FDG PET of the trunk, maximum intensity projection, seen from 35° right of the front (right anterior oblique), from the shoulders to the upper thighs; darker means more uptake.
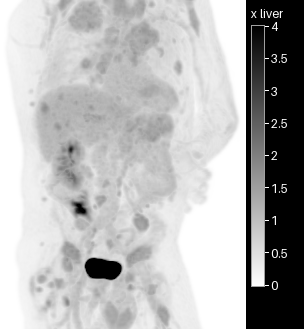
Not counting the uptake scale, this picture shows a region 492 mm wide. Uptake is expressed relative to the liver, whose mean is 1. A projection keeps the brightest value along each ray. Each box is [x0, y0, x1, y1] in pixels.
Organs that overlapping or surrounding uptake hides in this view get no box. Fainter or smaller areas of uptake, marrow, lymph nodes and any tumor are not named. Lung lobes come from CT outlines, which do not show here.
Organs that stand out:
Liver: [34, 85, 141, 167]; projected value about 1.1 x the liver's mean
Right kidney: [49, 136, 88, 194]; peak uptake 3.6 times the liver's mean
Urinary bladder: [82, 255, 128, 280]; peak above 4 times the liver's mean, the top of the scale
An area of increased uptake lies in the chest, near the midline, covering [130, 21, 158, 44]; peak uptake 1.7 times the liver's mean. Focal uptake in the chest, near the midline, at [128, 39, 140, 55]: peak uptake 1.6 times the liver's mean. There is a focus of increased uptake in the lower neck, right of the midline (peak uptake 1.5 times the liver's mean), at [113, 0, 134, 14]. A focus of increased uptake lies in the lower neck, left of the midline, at [138, 0, 146, 12]; peak uptake 1.5 times the liver's mean. Focal uptake in the chest, left of the midline, at [129, 54, 138, 66]: peak uptake 1.5 times the liver's mean. A focus of increased uptake lies in the right lung field, in or next to the right lower lobe, at [81, 59, 90, 68]; peak uptake 1.5 times the liver's mean.
Further areas of uptake project over the abdomen or pelvis at [70, 200, 88, 215]; peak above 4 times the liver's mean, the top of the scale.